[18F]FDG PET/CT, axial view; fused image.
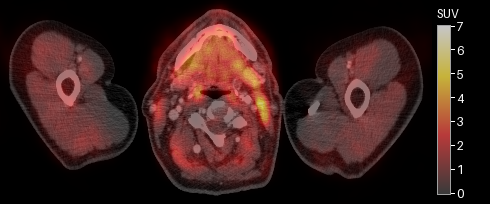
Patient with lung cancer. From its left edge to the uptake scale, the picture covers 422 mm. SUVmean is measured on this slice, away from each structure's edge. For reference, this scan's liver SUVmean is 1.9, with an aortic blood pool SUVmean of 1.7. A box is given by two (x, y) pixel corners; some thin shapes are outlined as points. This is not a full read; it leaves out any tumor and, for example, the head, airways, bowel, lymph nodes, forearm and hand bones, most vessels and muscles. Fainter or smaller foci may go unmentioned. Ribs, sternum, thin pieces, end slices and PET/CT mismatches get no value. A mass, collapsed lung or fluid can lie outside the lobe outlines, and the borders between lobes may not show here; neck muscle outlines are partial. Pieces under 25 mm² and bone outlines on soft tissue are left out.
Level of the middle cervical spine.
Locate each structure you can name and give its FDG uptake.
Left humerus (345, 78)-(369, 117): SUVmean about 0.7. Right humerus, (56, 69)-(79, 105), SUVmean about 1.3. The cervical vertebrae (parts of two levels) are at (212, 101)-(223, 106) and (225, 107)-(232, 119) and (207, 109)-(212, 117) and (190, 113)-(201, 119) and (233, 116)-(246, 125) and (190, 118)-(224, 146).
Increased uptake at the level of the middle of the neck, near the midline, in front of the spine covers (174, 27)-(268, 123) (peak SUV 5.6 in this picture). There is a focus of increased uptake at the level of the middle of the neck, right of the midline, in front of the spine (peak SUV 3.9 in this picture), at (192, 83)-(203, 99). A focus of increased uptake lies at the level of the middle of the neck, left of the midline, in front of the spine, at (228, 85)-(236, 102); peak SUV 3.1 in this picture.